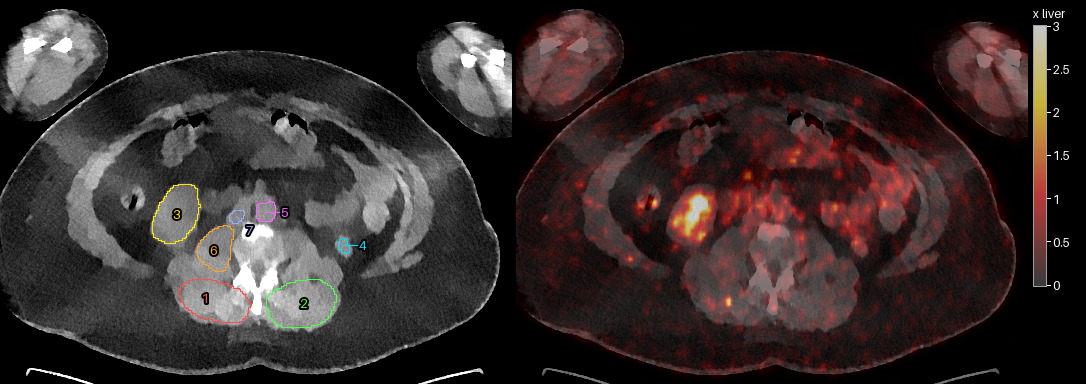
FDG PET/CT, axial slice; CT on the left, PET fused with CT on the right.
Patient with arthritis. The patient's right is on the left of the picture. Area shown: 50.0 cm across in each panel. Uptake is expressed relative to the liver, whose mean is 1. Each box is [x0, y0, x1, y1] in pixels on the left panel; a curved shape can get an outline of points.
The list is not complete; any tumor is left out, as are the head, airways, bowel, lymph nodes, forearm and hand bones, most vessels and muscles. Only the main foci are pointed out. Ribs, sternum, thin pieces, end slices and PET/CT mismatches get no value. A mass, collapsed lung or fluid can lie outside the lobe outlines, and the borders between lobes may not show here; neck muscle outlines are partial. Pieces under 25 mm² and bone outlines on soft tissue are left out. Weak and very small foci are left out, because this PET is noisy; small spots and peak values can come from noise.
Abdomen.
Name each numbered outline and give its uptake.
1: right deep back muscles, mean uptake 0.3 times the liver's
2: left deep back muscles, mean uptake 0.2 times the liver's
3: right kidney, mean uptake 1.9 times the liver's
4: left kidney
5: aorta, mean uptake 0.8 times the liver's
6: right psoas, mean uptake 0.2 times the liver's
7: inferior vena cava
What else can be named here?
Left psoas: [286, 229, 316, 270]; mean uptake 0.2 times the liver's
Vertebrae (parts of two levels): [232, 224, 275, 287] and [264, 256, 280, 286] and [242, 274, 254, 289] and [262, 274, 272, 287] and [252, 290, 261, 313]
Increased uptake in or close to the right kidney lies at [169, 195, 192, 233]; peak above 3 times the liver's mean, the top of the scale.